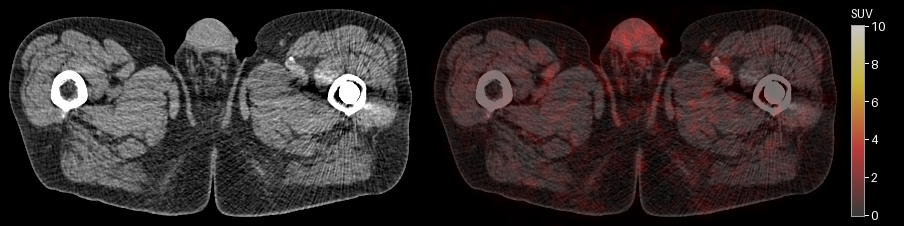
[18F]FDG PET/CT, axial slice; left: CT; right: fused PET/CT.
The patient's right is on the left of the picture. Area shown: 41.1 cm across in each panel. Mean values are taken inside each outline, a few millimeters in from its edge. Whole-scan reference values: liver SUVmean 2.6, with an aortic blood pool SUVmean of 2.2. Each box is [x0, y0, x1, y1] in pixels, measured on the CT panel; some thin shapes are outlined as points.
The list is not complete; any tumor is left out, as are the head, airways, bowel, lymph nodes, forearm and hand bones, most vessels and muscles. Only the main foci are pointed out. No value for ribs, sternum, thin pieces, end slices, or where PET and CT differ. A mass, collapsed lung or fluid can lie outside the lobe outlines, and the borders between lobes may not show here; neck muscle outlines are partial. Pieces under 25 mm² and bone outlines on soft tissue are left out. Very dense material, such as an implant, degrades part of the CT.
Level of the upper thighs, below the pelvic bones.
On this slice:
Left gluteus maximus: [292, 134, 368, 183]; SUVmean 0.6
Right gluteus maximus: [66, 130, 142, 186]; SUVmean 0.5
Left femur: [328, 74, 365, 115]; SUVmean 0.6
Right femur: [51, 70, 87, 114]; SUVmean 0.5